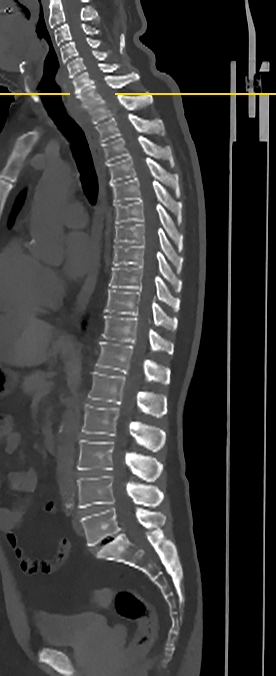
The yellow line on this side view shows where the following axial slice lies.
The line runs through the body of C7.
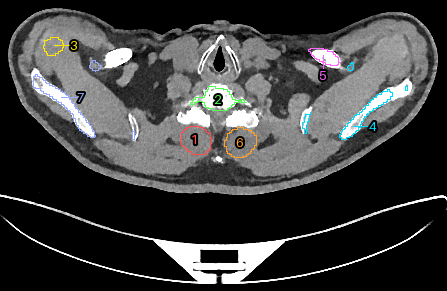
Transverse CT slice, soft-tissue window.
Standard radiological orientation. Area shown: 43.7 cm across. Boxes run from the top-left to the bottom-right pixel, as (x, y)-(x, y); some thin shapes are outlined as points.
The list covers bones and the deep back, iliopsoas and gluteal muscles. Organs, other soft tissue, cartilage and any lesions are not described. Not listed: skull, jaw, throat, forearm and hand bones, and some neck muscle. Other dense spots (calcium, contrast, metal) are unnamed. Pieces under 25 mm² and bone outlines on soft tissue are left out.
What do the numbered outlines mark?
1: right deep back muscles
2: C7 vertebra
3: right humerus
4: left scapula
5: left clavicle
6: left deep back muscles
7: right scapula
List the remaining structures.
Part of T1: (176, 111)-(207, 127) and (227, 112)-(258, 128) and (213, 149)-(223, 164)
Left 1st rib: (253, 112)-(260, 117)
Right clavicle: (106, 45)-(135, 65)
Left humerus: (387, 42)-(404, 59)